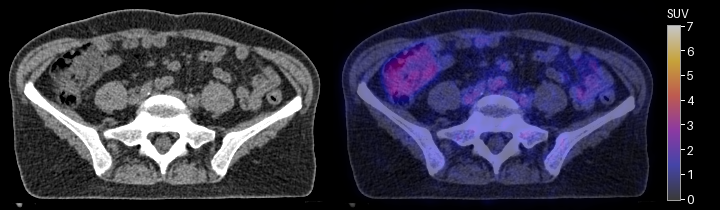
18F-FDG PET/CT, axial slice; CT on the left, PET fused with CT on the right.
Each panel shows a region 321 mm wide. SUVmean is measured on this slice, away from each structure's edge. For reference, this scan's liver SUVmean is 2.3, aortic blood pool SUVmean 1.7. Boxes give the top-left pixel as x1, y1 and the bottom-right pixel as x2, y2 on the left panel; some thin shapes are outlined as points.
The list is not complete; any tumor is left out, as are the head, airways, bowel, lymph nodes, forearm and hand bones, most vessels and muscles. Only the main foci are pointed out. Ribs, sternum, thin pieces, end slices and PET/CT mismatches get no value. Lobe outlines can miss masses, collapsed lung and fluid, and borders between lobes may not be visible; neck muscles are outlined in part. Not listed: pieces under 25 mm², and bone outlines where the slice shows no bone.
Level of the iliac crests.
[{"structure": "left iliac artery", "location": "x1=187 y1=94 x2=198 y2=107"}, {"structure": "right iliac artery", "location": "x1=139 y1=82 x2=151 y2=94"}, {"structure": "left iliac vein", "location": "x1=170 y1=91 x2=185 y2=99"}, {"structure": "right iliac vein", "location": "x1=129 y1=94 x2=143 y2=105"}, {"structure": "left deep back muscles", "location": "x1=169 y1=159 x2=211 y2=184", "uptake": "SUVmean about 0.6"}, {"structure": "right deep back muscles", "location": "x1=113 y1=155 x2=157 y2=184", "uptake": "SUVmean about 0.6"}, {"structure": "left gluteus medius", "location": "outline 284,119 288,122 279,136 236,161 235,154 241,145", "uptake": "SUVmean about 0.4"}, {"structure": "right gluteus medius", "location": "outline 38,108 48,112 77,135 88,149 89,158 79,156 66,139 47,127 38,116", "uptake": "SUVmean about 0.6"}, {"structure": "left psoas", "location": "x1=201 y1=83 x2=232 y2=113", "uptake": "SUVmean about 0.8"}, {"structure": "left iliacus", "location": "x1=232 y1=114 x2=263 y2=128"}, {"structure": "right psoas", "location": "x1=95 y1=82 x2=126 y2=110", "uptake": "SUVmean about 0.8"}, {"structure": "right iliacus", "location": "x1=55 y1=103 x2=85 y2=122"}, {"structure": "left ilium", "location": "outline 296,95 302,99 300,108 239,145 221,178 212,168 212,159 223,145 224,137 229,132 242,131 266,119", "uptake": "SUVmean about 1.2"}, {"structure": "right ilium", "location": "outline 27,82 31,82 41,98 53,108 94,129 98,141 111,157 111,165 103,173 96,175 92,154 78,135 24,93 22,88", "uptake": "SUVmean about 1.2"}, {"structure": "sacrum", "location": "outline 141,111 161,117 186,114 190,122 214,131 214,138 198,147 187,142 186,153 173,158 163,173 151,156 139,153 140,144 127,145 120,139 104,136 107,129 131,123", "uptake": "SUVmean about 1.4"}, {"structure": "vertebra", "location": "x1=146 y1=95 x2=183 y2=107"}]